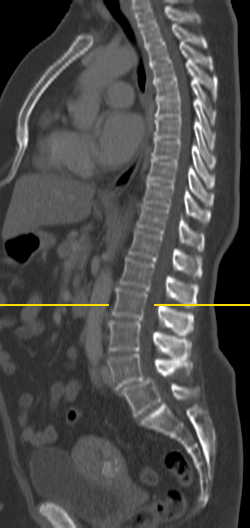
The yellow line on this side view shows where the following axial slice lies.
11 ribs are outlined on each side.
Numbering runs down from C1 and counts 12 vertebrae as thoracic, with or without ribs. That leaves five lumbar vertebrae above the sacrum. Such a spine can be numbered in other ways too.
The slice is at L2.
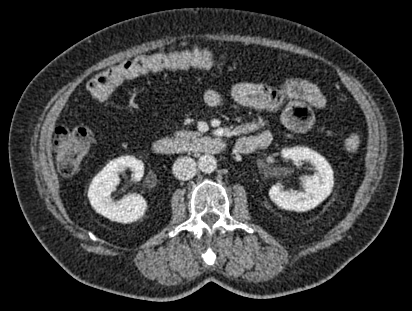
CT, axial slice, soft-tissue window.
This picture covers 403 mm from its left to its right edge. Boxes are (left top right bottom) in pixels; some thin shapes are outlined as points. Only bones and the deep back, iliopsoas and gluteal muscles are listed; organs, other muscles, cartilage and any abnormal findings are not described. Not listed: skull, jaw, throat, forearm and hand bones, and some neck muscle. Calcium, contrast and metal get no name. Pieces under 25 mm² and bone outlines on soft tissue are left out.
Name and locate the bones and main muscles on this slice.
[{"structure": "part of L1", "location": "(204 250 214 263)"}, {"structure": "L2 vertebra", "location": "outline 204,181 223,187 229,215 249,227 251,232 242,228 227,229 222,225 213,228 221,216 216,211 206,211 199,219 209,231 201,226 196,232 181,229 169,235 192,215 190,200 193,190"}, {"structure": "left deep back muscles", "location": "(217 233 282 277)"}, {"structure": "right deep back muscles", "location": "(139 236 204 280)"}, {"structure": "left psoas", "location": "(231 185 248 218)"}, {"structure": "right psoas", "location": "(172 190 184 220)"}]